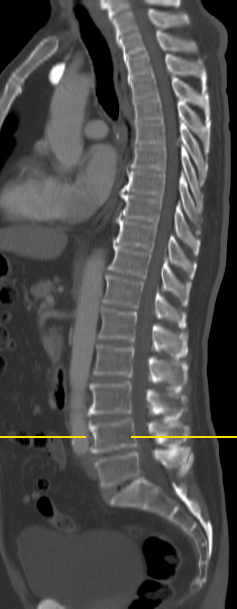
Sagittal CT along the spine; the yellow line, broken over the vertebra, marks the level of the next picture.
The slice is at L4.
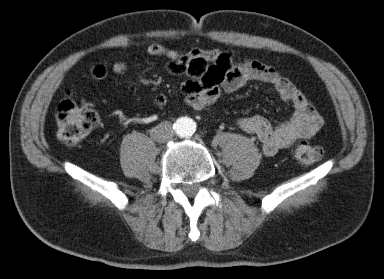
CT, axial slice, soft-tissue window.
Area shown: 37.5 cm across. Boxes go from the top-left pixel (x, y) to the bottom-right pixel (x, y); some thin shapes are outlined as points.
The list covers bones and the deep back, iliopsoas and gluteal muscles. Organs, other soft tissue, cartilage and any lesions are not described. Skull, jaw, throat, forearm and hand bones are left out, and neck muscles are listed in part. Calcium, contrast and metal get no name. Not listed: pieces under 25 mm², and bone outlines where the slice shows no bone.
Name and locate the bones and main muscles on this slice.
Anatomy:
- L4 vertebra: (159, 140) to (215, 195) and outline (170, 188) (181, 191) (191, 207) (202, 190) (212, 197) (212, 204) (203, 207) (196, 217) (199, 233) (196, 239) (190, 236) (190, 216) (174, 199)
- Part of L5: (211, 191) to (218, 202)
- Left ilium: outline (328, 160) (332, 160) (332, 166) (326, 175) (283, 198) (269, 212) (263, 212) (262, 200) (266, 196) (276, 188) (306, 176)
- Right ilium: outline (65, 162) (97, 179) (115, 183) (127, 199) (124, 209) (119, 209) (107, 196) (69, 175) (63, 166)
- Left deep back muscles: (202, 202) to (258, 249)
- Right deep back muscles: (130, 202) to (185, 249)
- Left gluteus medius: (283, 183) to (326, 212)
- Right gluteus medius: (68, 182) to (110, 210)
- Left psoas: (216, 133) to (258, 178)
- Right psoas: (122, 134) to (158, 179)